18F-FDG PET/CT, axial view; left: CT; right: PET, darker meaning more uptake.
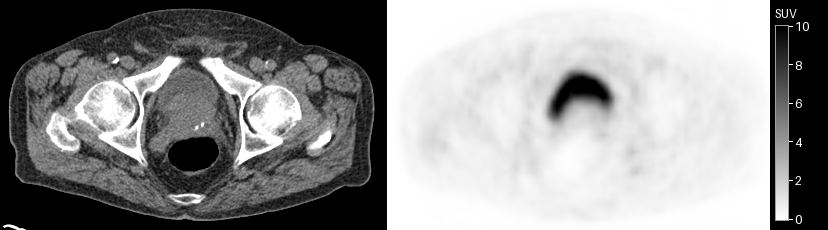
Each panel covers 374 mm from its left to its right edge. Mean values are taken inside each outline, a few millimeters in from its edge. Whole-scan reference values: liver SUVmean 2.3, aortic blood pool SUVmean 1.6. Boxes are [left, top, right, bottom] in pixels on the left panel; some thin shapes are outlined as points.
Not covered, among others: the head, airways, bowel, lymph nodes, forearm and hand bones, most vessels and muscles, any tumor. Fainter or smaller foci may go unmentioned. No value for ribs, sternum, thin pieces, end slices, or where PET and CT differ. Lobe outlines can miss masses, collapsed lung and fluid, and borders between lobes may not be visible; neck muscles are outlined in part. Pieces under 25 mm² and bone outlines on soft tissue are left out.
Pelvic level.
Structures:
- Urinary bladder: [159, 68, 218, 111]; peak above SUV 10, the top of the scale
- Left femoral artery: [266, 59, 275, 69]
- Right femoral artery: [107, 53, 118, 63]
- Left femoral vein: [249, 58, 263, 71]
- Right femoral vein: [121, 55, 134, 68]
- Left gluteus maximus: [210, 150, 349, 208]; SUVmean 0.6
- Right gluteus maximus: outline 36,147 56,155 95,161 137,176 163,196 165,205 155,208 102,186 44,171 36,163; SUVmean 0.6
- Right gluteus medius: [38, 116, 43, 126]
- Left iliopsoas: [275, 64, 309, 88]; SUVmean 0.8
- Right iliopsoas: [76, 58, 111, 75]; SUVmean 0.8
- Left hip bone: outline 203,58 220,58 227,69 259,82 259,88 246,98 243,109 249,112 258,129 279,136 282,139 279,145 233,165 241,148 240,104 201,65; SUVmean 1.3
- Right hip bone: outline 167,56 179,56 183,61 159,88 143,99 139,133 143,160 138,162 99,135 122,126 133,104 138,101 134,92 129,89 129,94 124,88 123,79 159,67; SUVmean 1.1
- Coccyx or lowest sacrum: [172, 193, 202, 203]
- Left femur: [248, 85, 302, 136] and [309, 123, 331, 151]; SUVmean 0.5
- Right femur: [46, 80, 134, 151]; SUVmean 0.7